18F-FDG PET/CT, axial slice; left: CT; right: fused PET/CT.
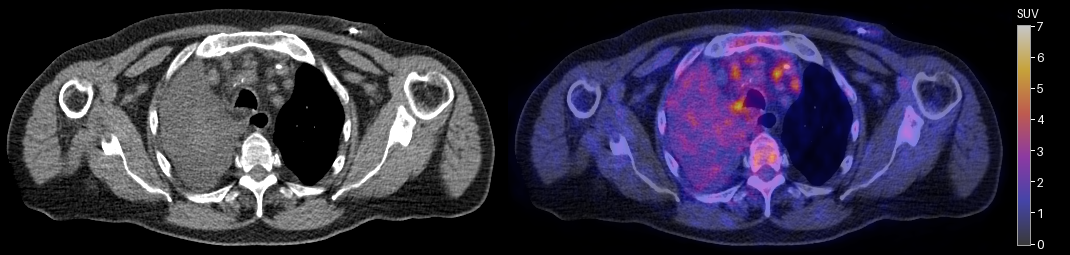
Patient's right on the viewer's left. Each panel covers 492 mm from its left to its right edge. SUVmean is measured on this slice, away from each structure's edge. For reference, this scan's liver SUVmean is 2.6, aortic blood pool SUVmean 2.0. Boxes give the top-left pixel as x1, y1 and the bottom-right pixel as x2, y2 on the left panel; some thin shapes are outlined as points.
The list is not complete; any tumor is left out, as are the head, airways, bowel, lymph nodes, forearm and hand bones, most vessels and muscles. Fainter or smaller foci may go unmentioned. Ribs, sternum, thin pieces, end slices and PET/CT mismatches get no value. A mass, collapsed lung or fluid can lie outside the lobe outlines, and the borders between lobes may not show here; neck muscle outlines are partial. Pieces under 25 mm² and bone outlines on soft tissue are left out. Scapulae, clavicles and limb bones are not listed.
The slice passes through the chest.
| Structure | Location | Uptake |
|---|---|---|
| upper lobe of the left lung | x1=274 y1=64 x2=344 y2=184 | mean SUV 0.6, well below the liver |
| left paraspinal muscles | x1=264 y1=188 x2=293 y2=213 | mean SUV 0.8 |
| right paraspinal muscles | x1=223 y1=189 x2=254 y2=217 | mean SUV 1.2 |
| sternum | x1=219 y1=31 x2=279 y2=51 | - |
| vertebrae (parts of three levels) | x1=242 y1=134 x2=269 y2=149 and x1=241 y1=150 x2=272 y2=172 and outline 245,176 255,182 261,182 269,176 275,177 274,184 265,188 261,194 260,216 258,216 258,199 255,194 248,187 239,184 239,179 and x1=281 y1=188 x2=291 y2=196 and x1=226 y1=193 x2=237 y2=201 | mean SUV 3.2 |
| right ribs | x1=197 y1=41 x2=208 y2=56 and x1=166 y1=48 x2=191 y2=77 and x1=151 y1=112 x2=157 y2=134 and x1=157 y1=152 x2=170 y2=176 and x1=236 y1=158 x2=239 y2=166 and x1=188 y1=186 x2=230 y2=202 | - |
| left ribs | x1=291 y1=35 x2=314 y2=65 and x1=324 y1=68 x2=348 y2=102 and x1=343 y1=121 x2=350 y2=140 and x1=274 y1=155 x2=279 y2=165 and x1=332 y1=155 x2=344 y2=173 and x1=291 y1=186 x2=322 y2=194 | - |
Focal uptake in the chest, right of the midline, at x1=222 y1=97 x2=239 y2=113: SUV up to 5.9 here. Focal uptake in the chest, right of the midline, at x1=224 y1=66 x2=231 y2=78: SUV up to 4.8 here. A focus of increased uptake lies in the chest, left of the midline, at x1=284 y1=81 x2=289 y2=89; SUV up to 4.2 here.